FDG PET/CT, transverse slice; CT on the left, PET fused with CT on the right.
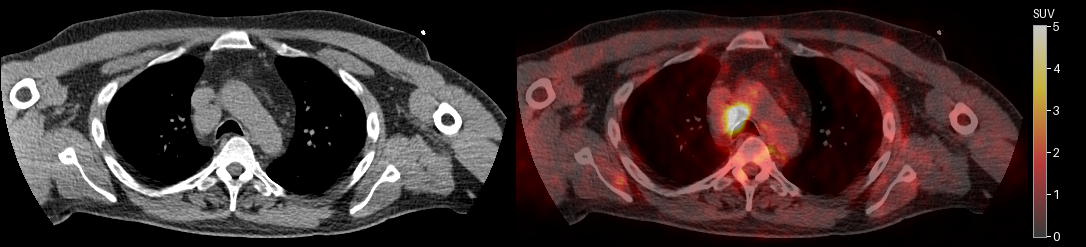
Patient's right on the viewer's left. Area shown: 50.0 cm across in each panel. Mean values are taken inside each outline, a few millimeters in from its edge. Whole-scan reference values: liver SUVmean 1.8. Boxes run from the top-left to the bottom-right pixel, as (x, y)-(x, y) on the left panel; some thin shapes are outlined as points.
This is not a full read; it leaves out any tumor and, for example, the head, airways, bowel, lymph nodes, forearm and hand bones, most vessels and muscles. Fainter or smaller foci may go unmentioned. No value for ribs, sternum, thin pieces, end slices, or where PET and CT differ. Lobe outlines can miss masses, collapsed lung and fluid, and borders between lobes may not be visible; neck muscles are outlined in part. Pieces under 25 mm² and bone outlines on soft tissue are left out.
The slice passes through the chest.
[{"structure": "lower lobe of the left lung", "location": "(268, 158)-(350, 193)", "uptake": "mean SUV 0.4, well below the liver"}, {"structure": "lower lobe of the right lung", "location": "(131, 164)-(182, 183)"}, {"structure": "upper lobe of the left lung", "location": "(275, 57)-(365, 161)", "uptake": "mean SUV 0.3, well below the liver"}, {"structure": "upper lobe of the right lung", "location": "(106, 57)-(211, 178)", "uptake": "mean SUV 0.4, well below the liver"}, {"structure": "aorta", "location": "(221, 82)-(282, 155)", "uptake": "mean SUV 1.2, below the liver"}, {"structure": "left paraspinal muscles", "location": "(238, 187)-(273, 213)", "uptake": "mean SUV 0.8"}, {"structure": "right paraspinal muscles", "location": "(191, 185)-(227, 210)", "uptake": "mean SUV 0.6"}, {"structure": "left humerus", "location": "(433, 102)-(460, 134)", "uptake": "mean SUV 0.9"}, {"structure": "right humerus", "location": "(10, 78)-(39, 108)", "uptake": "mean SUV 0.8"}, {"structure": "left scapula", "location": "outline (390, 164) (398, 171) (398, 177) (393, 181) (380, 182) (367, 201) (360, 208) (351, 212) (355, 205) (367, 197)"}, {"structure": "right scapula", "location": "outline (68, 147) (74, 151) (77, 162) (86, 177) (99, 188) (112, 194) (114, 200) (94, 188) (76, 165) (64, 163) (60, 159) (59, 154)"}, {"structure": "sternum", "location": "(212, 32)-(251, 50)"}, {"structure": "vertebrae (parts of two levels)", "location": "(218, 137)-(254, 166) and (217, 164)-(230, 178) and (240, 167)-(251, 178) and (218, 174)-(240, 209) and (198, 178)-(214, 189) and (255, 182)-(270, 195)"}, {"structure": "right ribs", "location": "(147, 48)-(182, 66) and (98, 82)-(116, 104) and (92, 121)-(103, 146) and outline (107, 158) (113, 159) (135, 184) (154, 191) (180, 184) (202, 172) (215, 159) (217, 165) (193, 187) (149, 195) (121, 181) (107, 163)"}, {"structure": "left ribs", "location": "(278, 44)-(307, 55) and (340, 71)-(362, 93) and (368, 114)-(377, 141) and (349, 153)-(373, 186) and outline (256, 163) (273, 182) (282, 188) (283, 195) (270, 191) (254, 174) (253, 166)"}]
Focal uptake in the chest, right of the midline, next to the aorta, at (206, 104)-(232, 136): peak above the display maximum of SUV 5.